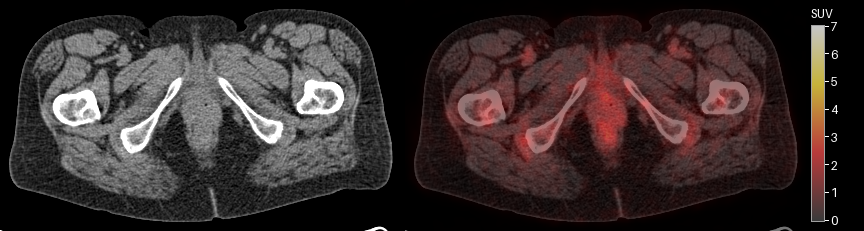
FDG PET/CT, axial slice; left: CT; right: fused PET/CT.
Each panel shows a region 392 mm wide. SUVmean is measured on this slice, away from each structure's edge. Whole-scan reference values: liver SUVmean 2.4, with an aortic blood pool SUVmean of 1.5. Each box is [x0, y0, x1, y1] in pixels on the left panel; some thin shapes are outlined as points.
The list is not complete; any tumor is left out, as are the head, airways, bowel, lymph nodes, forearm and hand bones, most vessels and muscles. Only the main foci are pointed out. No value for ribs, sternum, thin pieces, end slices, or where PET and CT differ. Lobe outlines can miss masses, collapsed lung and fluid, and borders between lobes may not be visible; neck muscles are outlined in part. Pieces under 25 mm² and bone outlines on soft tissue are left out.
Pelvic level.
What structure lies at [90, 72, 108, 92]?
Right iliopsoas, SUVmean 0.8.
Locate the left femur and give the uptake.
At [297, 79, 343, 114]; SUVmean 1.0.
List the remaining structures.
Left gluteus maximus: [253, 126, 354, 183]; SUVmean 0.5
Right gluteus maximus: [58, 136, 174, 196]; SUVmean 0.5
Left inferior pubic (ischiopubic) ramus and ischium: outline 218,76 228,81 253,112 282,123 276,142 261,139 237,104 221,88; SUVmean 0.9
Left iliopsoas: [292, 69, 305, 83]
Right inferior pubic (ischiopubic) ramus and ischium: outline 177,78 182,78 179,89 159,113 148,142 139,151 127,151 121,130 145,121 158,108 170,84; SUVmean 1.2
Right femur: [52, 89, 100, 126]; SUVmean 1.1